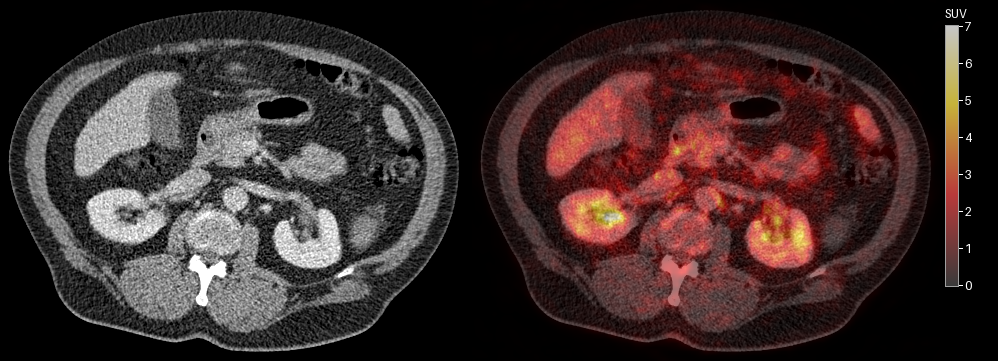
FDG PET/CT, axial slice; CT on the left, PET fused with CT on the right.
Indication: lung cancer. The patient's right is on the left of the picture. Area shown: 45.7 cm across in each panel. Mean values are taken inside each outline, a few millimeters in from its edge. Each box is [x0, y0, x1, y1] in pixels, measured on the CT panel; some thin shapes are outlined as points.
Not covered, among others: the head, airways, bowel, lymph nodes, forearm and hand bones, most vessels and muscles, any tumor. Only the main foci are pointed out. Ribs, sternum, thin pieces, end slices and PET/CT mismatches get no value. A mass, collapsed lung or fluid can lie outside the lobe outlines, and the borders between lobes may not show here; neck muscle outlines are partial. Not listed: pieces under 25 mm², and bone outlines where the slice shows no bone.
Abdomen.
Gallbladder [147, 90, 180, 146]: SUVmean about 1.3. Left kidney [273, 209, 340, 268]: SUVmean about 3.1. The right kidney is at [87, 189, 165, 243], SUVmean about 2.9. Liver [75, 72, 180, 177] and [232, 65, 240, 69]: SUVmean about 2.2. The pancreas is at [213, 127, 262, 166], SUVmean about 2.6. Spleen: [353, 222, 371, 243]. The stomach is at [213, 95, 314, 132], SUVmean about 0.7. Aorta [223, 186, 248, 211]: SUVmean about 1.9. The inferior vena cava is at [179, 169, 211, 189], SUVmean about 2.6. Portal and splenic vein at [246, 139, 257, 152]. The left deep back muscles are at [212, 276, 282, 326], SUVmean about 0.7. Right deep back muscles [124, 266, 195, 315]: SUVmean about 0.8. Left psoas, [239, 224, 257, 266], SUVmean about 0.7. Right psoas [167, 215, 186, 251]: SUVmean about 1.1. The vertebrae (parts of two levels) are at [201, 212, 212, 218] and [189, 255, 197, 268] and outline 196,261 203,264 207,270 216,264 222,270 222,275 213,274 209,279 205,290 205,305 196,302 196,296 201,291 199,273 192,269 and [219, 261, 225, 275]. Left rib at [338, 266, 352, 275].
Increased uptake in or close to the left kidney lies at [289, 233, 297, 241], [303, 217, 307, 226] and [320, 226, 335, 247]; highest among them: peak SUV 5.4 in this picture. Increased uptake in or close to the right kidney lies at [107, 205, 113, 212] and [119, 200, 152, 227]; highest among them: peak over SUV 7, where the scale ends.